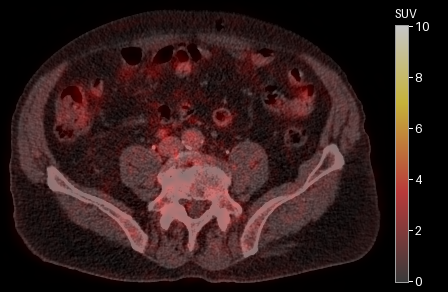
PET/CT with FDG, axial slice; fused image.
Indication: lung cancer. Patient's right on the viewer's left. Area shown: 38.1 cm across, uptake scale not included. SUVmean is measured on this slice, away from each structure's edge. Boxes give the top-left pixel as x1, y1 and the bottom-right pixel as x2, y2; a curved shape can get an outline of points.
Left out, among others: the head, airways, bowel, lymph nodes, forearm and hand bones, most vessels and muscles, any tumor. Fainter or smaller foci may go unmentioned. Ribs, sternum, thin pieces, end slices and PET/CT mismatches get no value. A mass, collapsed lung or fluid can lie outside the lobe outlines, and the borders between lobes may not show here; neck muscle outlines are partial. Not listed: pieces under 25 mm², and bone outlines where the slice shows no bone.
Pelvic level.
| Structure | Location | Uptake |
|---|---|---|
| aorta | x1=183 y1=129 x2=202 y2=145 | - |
| left common iliac artery | x1=197 y1=138 x2=202 y2=146 | - |
| IVC | x1=160 y1=136 x2=180 y2=154 | mean SUV 2.1 |
| left paraspinal muscles | x1=198 y1=230 x2=237 y2=268 | mean SUV 1.0 |
| right paraspinal muscles | x1=151 y1=229 x2=185 y2=265 | mean SUV 0.9 |
| left gluteus maximus | x1=277 y1=246 x2=293 y2=254 | - |
| left gluteus medius | x1=261 y1=173 x2=339 y2=242 | mean SUV 0.8 |
| right gluteus medius | x1=54 y1=195 x2=124 y2=243 | mean SUV 0.8 |
| left psoas muscle | x1=229 y1=143 x2=265 y2=191 | mean SUV 1.0 |
| left iliacus muscle | outline 315,150 321,153 319,159 301,183 258,202 258,198 269,190 290,183 300,164 | mean SUV 0.8 |
| right psoas muscle | x1=120 y1=146 x2=159 y2=194 | mean SUV 1.0 |
| right iliacus muscle | x1=91 y1=190 x2=120 y2=205 | - |
| left iliac bone | outline 331,143 336,144 344,163 301,194 278,205 262,224 256,251 243,257 240,238 252,215 272,198 288,195 302,186 322,159 323,149 | mean SUV 1.3 |
| right iliac bone | outline 49,166 56,167 75,189 107,201 130,215 147,235 144,252 132,248 125,230 110,215 67,192 49,188 46,179 | mean SUV 1.3 |
| vertebra | x1=149 y1=164 x2=240 y2=249 | mean SUV 1.8 |